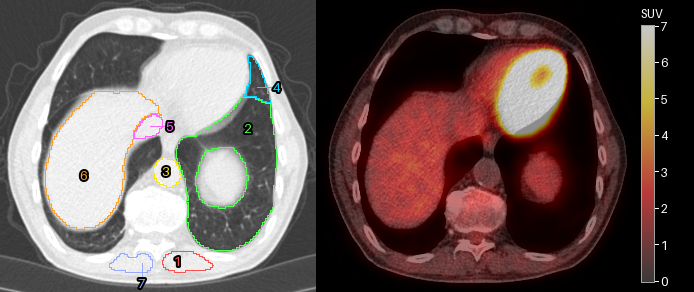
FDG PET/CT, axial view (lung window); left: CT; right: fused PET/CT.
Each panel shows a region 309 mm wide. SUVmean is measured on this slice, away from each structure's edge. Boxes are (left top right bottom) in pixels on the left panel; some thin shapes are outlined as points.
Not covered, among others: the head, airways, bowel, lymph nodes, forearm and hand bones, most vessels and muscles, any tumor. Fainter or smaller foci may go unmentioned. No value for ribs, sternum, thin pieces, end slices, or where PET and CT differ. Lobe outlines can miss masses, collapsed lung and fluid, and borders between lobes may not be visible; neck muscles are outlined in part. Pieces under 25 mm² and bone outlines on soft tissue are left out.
Lower chest and upper abdomen.
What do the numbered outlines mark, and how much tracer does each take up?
1: left deep back muscles, SUVmean about 1.0
2: left lower lobe, SUVmean about 0.4
3: aorta, SUVmean about 0.9
4: left upper lobe
5: inferior vena cava, SUVmean about 2.4
6: liver, SUVmean about 2.2
7: right deep back muscles, SUVmean about 0.9
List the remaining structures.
Right lower lobe: outline 76,96 79,96 78,101 51,131 42,163 41,184 45,202 51,215 68,230 93,231 105,225 122,201 131,153 140,143 153,137 159,137 161,142 159,158 125,194 122,211 124,235 113,247 99,253 80,252 65,244 49,224 40,195 37,168 49,109 58,108; SUVmean about 0.6
Right middle lobe: (49 32 161 108); SUVmean about 0.1
Spleen: (203 153 241 198); SUVmean about 2.2
Myocardium: (189 51 249 125); over SUV 7, where the scale ends
Left ventricle: (208 59 241 98); SUVmean about 6.0
Right ventricle: (159 46 224 99); SUVmean about 4.8
Sternum: (155 33 173 38)
Vertebrae (parts of two levels): (128 186 182 213) and (140 228 168 232) and (139 239 148 242) and (136 243 173 259); SUVmean about 2.1
Right ribs: (54 52 68 78) and (39 103 48 125) and (32 142 39 159) and (32 180 39 201) and (43 225 64 250) and (86 254 112 262)
Left ribs: (254 52 269 82) and (274 109 282 132) and (279 146 285 164) and (276 176 282 196) and (259 216 275 242) and (206 253 235 260)